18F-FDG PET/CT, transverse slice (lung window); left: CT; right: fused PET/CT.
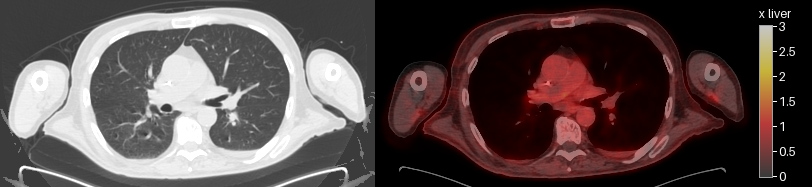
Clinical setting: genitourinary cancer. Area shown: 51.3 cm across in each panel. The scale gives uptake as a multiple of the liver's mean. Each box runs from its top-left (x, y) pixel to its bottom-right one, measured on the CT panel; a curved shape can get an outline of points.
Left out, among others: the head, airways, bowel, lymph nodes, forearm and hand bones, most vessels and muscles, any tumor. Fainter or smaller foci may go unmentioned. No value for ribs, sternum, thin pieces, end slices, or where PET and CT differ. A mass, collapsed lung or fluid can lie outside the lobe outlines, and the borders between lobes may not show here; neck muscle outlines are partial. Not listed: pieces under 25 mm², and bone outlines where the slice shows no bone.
Chest.
Left lower lobe, (209, 105) to (284, 155), mean uptake 0.3 times the liver's. The right lower lobe is at (95, 105) to (179, 159), mean uptake 0.2 times the liver's. Left upper lobe, (184, 25) to (289, 106), mean uptake 0.2 times the liver's. The right upper lobe is at (90, 30) to (188, 113), mean uptake 0.1 times the liver's. Aorta (163, 55) to (188, 79) and (197, 106) to (215, 126): mean uptake 0.9 times the liver's. Pulmonary artery outline (194, 60) (201, 60) (207, 69) (200, 84) (176, 101) (154, 103) (152, 101) (154, 94) (176, 85) (187, 77) and (228, 98) to (236, 108): mean uptake 0.9 times the liver's. Left deep back muscles (194, 157) to (221, 169): mean uptake 0.5 times the liver's. Right deep back muscles (163, 157) to (187, 170): mean uptake 0.5 times the liver's. Left humerus (325, 63) to (340, 80): mean uptake 0.2 times the liver's. Right humerus, (31, 71) to (47, 90), mean uptake 0.4 times the liver's. Left scapula at (270, 136) to (288, 157). The sternum is at (172, 16) to (197, 27). Vertebra (178, 119) to (201, 144) and (178, 150) to (205, 160): mean uptake 0.7 times the liver's. Right ribs: (110, 31) to (129, 42) and (89, 57) to (98, 72) and (84, 88) to (89, 104) and (91, 123) to (109, 152). Left ribs at (248, 24) to (266, 34) and (283, 54) to (292, 72) and (287, 97) to (292, 116) and outline (276, 136) (278, 136) (277, 141) (263, 156) (251, 161) (250, 163) (245, 161) (255, 158) (258, 151).